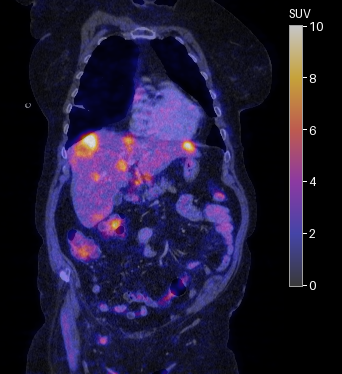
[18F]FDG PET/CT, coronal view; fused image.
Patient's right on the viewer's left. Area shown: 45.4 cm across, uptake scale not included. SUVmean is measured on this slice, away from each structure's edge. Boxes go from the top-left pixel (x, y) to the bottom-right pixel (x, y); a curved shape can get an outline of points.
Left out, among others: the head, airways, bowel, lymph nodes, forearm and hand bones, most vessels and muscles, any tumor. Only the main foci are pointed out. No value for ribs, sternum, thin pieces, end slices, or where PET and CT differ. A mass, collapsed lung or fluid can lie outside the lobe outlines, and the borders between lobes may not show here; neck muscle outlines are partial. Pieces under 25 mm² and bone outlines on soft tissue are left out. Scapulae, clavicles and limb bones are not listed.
The plane lies in the front part of the trunk.
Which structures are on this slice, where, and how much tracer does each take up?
[{"structure": "gallbladder", "location": "(113, 193) to (121, 205)"}, {"structure": "liver", "location": "outline (100, 129) (104, 129) (109, 132) (113, 132) (115, 133) (116, 135) (119, 135) (120, 136) (122, 136) (120, 137) (120, 140) (122, 144) (123, 149) (125, 152) (125, 154) (128, 159) (130, 155) (134, 152) (133, 151) (133, 147) (137, 145) (135, 141) (135, 138) (137, 139) (143, 139) (144, 138) (154, 138) (158, 140) (164, 140) (165, 142) (180, 142) (179, 143) (179, 147) (181, 149) (181, 150) (182, 151) (184, 151) (184, 152) (186, 154) (188, 155) (190, 154) (192, 154) (196, 149) (200, 154) (199, 156) (179, 156) (178, 158) (175, 158) (173, 159) (164, 169) (162, 169) (161, 171) (158, 171) (157, 173) (151, 175) (151, 174) (146, 169) (145, 169) (141, 173) (141, 172) (139, 171) (139, 170) (137, 168) (137, 163) (138, 162) (138, 159) (137, 158) (129, 158) (127, 159) (126, 158) (123, 158) (121, 156) (120, 156) (118, 153) (117, 153) (116, 154) (118, 157) (115, 160) (112, 166) (112, 168) (113, 169) (115, 169) (115, 170) (117, 172) (121, 172) (123, 174) (124, 172) (125, 172) (128, 169) (128, 168) (129, 170) (129, 173) (131, 174) (131, 176) (129, 177) (127, 181) (127, 183) (125, 185) (125, 186) (121, 186) (120, 188) (118, 189) (117, 191) (117, 193) (116, 193) (113, 197) (113, 199) (112, 200) (113, 203) (112, 204) (112, 209) (111, 211) (108, 214) (107, 214) (106, 216) (104, 216) (104, 213) (101, 210) (98, 212) (97, 211) (94, 211) (90, 214) (90, 218) (89, 220) (91, 222) (94, 222) (95, 224) (96, 222) (100, 220) (99, 220) (94, 225) (93, 225) (91, 227) (85, 227) (85, 226) (83, 225) (83, 224) (79, 220) (77, 215) (75, 213) (75, 211) (73, 207) (73, 200) (71, 199) (71, 194) (69, 193) (69, 187) (71, 186) (71, 176) (73, 175) (73, 172) (71, 171) (71, 164) (69, 163) (69, 162) (73, 167) (75, 167) (77, 164) (77, 160) (82, 160) (85, 162) (87, 160) (89, 160) (90, 159) (93, 159) (93, 163) (91, 165) (91, 166) (95, 168) (96, 167) (96, 164) (99, 160) (99, 157) (98, 156) (94, 156) (94, 155) (101, 150) (101, 147) (100, 146) (101, 141) (100, 140) (100, 137) (98, 133) (96, 131) (95, 131) (97, 131) and (67, 144) to (73, 159)", "uptake": "SUVmean 2.9"}, {"structure": "left lower lobe", "location": "(207, 125) to (224, 149)"}, {"structure": "right lower lobe", "location": "(66, 107) to (107, 147)", "uptake": "SUVmean 0.6"}, {"structure": "right middle lobe", "location": "(74, 86) to (132, 121)", "uptake": "SUVmean 0.6"}, {"structure": "left upper lobe", "location": "outline (167, 37) (178, 41) (195, 63) (196, 70) (203, 78) (204, 86) (209, 93) (210, 105) (214, 115) (208, 115) (208, 112) (205, 111) (198, 99) (169, 76) (170, 73) (166, 70) (161, 58) (151, 44) (153, 39) (162, 41)", "uptake": "SUVmean 0.4"}, {"structure": "right upper lobe", "location": "(79, 37) to (137, 90)", "uptake": "SUVmean 0.5"}, {"structure": "pancreas", "location": "(142, 178) to (175, 199)", "uptake": "SUVmean 1.7"}, {"structure": "stomach", "location": "(183, 157) to (198, 181)", "uptake": "SUVmean 2.4; in or next to it: peak SUV 6.0 in this picture"}, {"structure": "myocardium", "location": "(179, 104) to (202, 131)"}, {"structure": "right atrium", "location": "(129, 88) to (148, 133)", "uptake": "SUVmean 2.3"}, {"structure": "right ventricle", "location": "(146, 82) to (193, 139)", "uptake": "SUVmean 2.5"}, {"structure": "portal and splenic vein", "location": "(128, 159) to (136, 165)"}, {"structure": "right iliopsoas", "location": "(71, 304) to (76, 315)"}, {"structure": "right hip bone", "location": "(60, 271) to (68, 281)"}, {"structure": "sternum", "location": "(130, 27) to (154, 38)"}, {"structure": "right ribs", "location": "(98, 37) to (105, 43) and (85, 56) to (89, 62) and (76, 71) to (82, 78) and (71, 88) to (77, 96) and (66, 104) to (70, 111) and (64, 124) to (68, 132) and (61, 147) to (66, 158)"}, {"structure": "left ribs", "location": "(175, 37) to (182, 43) and (189, 54) to (195, 61) and (200, 71) to (207, 79) and (210, 90) to (214, 98) and (214, 107) to (220, 115) and (220, 129) to (224, 139) and (224, 151) to (229, 160)"}]
A focus of increased uptake lies in the chest, right of the midline, next to the liver and the right lower lobe, at (70, 131) to (99, 164); peak above SUV 10, the top of the scale.
There is increased uptake outside the named organs at (74, 244) to (92, 257) and (105, 218) to (121, 233) (brightest of these: peak SUV 9.0 in this picture). Uptake is also increased at (122, 134) to (134, 154), (132, 170) to (151, 184), (114, 158) to (127, 171) and (180, 139) to (195, 148) (brightest of these: peak above SUV 10, the top of the scale).